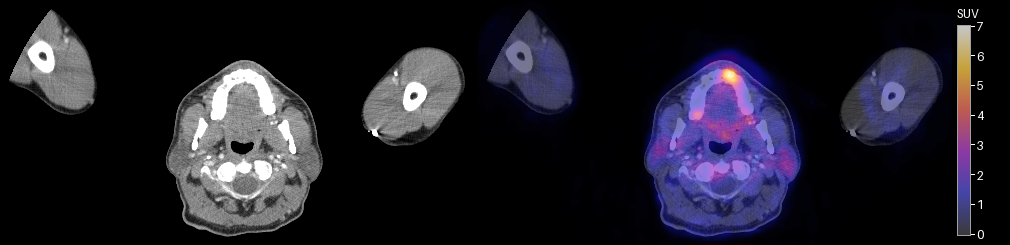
[18F]FDG PET/CT, axial view; left: CT; right: fused PET/CT.
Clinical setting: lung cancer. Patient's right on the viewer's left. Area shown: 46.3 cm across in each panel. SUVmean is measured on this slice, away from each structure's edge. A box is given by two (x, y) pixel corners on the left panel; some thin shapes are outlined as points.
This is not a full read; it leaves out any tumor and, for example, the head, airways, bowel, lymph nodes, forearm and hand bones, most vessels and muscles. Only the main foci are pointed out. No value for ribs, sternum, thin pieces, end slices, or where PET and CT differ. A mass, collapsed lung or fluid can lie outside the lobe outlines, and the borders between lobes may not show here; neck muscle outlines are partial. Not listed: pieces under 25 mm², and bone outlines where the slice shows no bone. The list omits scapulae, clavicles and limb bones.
Level of the upper cervical spine.
Outlined structures:
Cervical vertebrae (parts of two levels): (255, 161)-(271, 179) and (217, 163)-(233, 180) and (237, 163)-(250, 173) and (202, 166)-(208, 173) and (232, 192)-(258, 199)
A focus of increased uptake lies at the level of the upper neck, over 4 cm in front of the spine, near the midline, at (243, 68)-(261, 85); SUV up to 6.6 here.